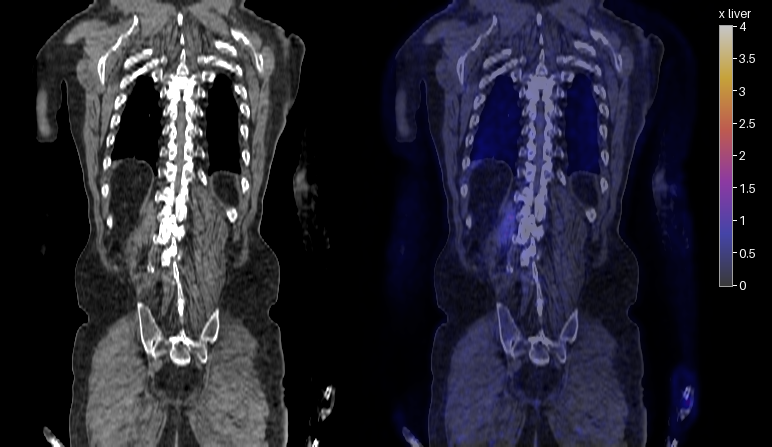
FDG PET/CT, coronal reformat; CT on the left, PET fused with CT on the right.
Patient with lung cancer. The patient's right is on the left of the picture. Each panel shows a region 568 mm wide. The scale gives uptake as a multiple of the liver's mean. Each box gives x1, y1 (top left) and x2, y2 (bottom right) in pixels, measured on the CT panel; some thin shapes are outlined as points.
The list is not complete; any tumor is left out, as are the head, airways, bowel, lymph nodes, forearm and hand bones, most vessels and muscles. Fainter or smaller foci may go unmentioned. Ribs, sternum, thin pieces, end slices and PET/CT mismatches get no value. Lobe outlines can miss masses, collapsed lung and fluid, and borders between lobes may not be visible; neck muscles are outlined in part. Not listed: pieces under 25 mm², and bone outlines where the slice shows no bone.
The plane lies in the back part of the trunk.
Left lower lobe x1=207 y1=78 x2=238 y2=171: mean uptake 0.4 times the liver's. Right lower lobe x1=112 y1=75 x2=160 y2=171: mean uptake 0.5 times the liver's. Left deep back muscles x1=180 y1=200 x2=222 y2=337 and x1=185 y1=16 x2=205 y2=71: mean uptake 0.2 times the liver's. Right deep back muscles, x1=136 y1=269 x2=178 y2=333 and x1=156 y1=16 x2=179 y2=71, mean uptake 0.2 times the liver's. Left gluteus maximus, x1=190 y1=319 x2=263 y2=446, mean uptake 0.2 times the liver's. Right gluteus maximus, x1=87 y1=319 x2=164 y2=446, mean uptake 0.3 times the liver's. The right psoas is at x1=148 y1=222 x2=151 y2=233. Left ilium, x1=201 y1=309 x2=218 y2=343, mean uptake 0.3 times the liver's. Right ilium, x1=138 y1=303 x2=159 y2=349, mean uptake 0.4 times the liver's. Sacrum x1=151 y1=331 x2=206 y2=365: mean uptake 0.3 times the liver's. Left scapula: outline 233,31 240,31 241,34 244,34 245,40 250,41 250,46 254,47 254,52 258,56 261,56 261,71 257,68 253,50 249,49 243,40 235,40. Right scapula at outline 134,19 137,19 137,21 130,33 127,34 127,37 123,37 114,52 110,52 107,56 104,63 102,83 98,74 99,59 105,55 107,50 111,50 115,46 121,34 127,33 129,28 132,27. The vertebrae (parts of 16 levels) are at x1=178 y1=13 x2=181 y2=24 and x1=180 y1=34 x2=183 y2=43 and x1=180 y1=50 x2=185 y2=62 and x1=161 y1=56 x2=166 y2=65 and x1=198 y1=56 x2=203 y2=65 and x1=176 y1=63 x2=188 y2=77 and x1=163 y1=75 x2=201 y2=93 and x1=168 y1=91 x2=179 y2=105 and x1=183 y1=91 x2=197 y2=108 and x1=170 y1=106 x2=176 y2=118 and x1=186 y1=106 x2=193 y2=124 and x1=169 y1=125 x2=175 y2=140 and x1=186 y1=125 x2=192 y2=143 and x1=169 y1=144 x2=175 y2=158 and x1=185 y1=144 x2=192 y2=165 and x1=167 y1=163 x2=175 y2=180 and x1=181 y1=163 x2=193 y2=187 and x1=163 y1=184 x2=172 y2=202 and x1=175 y1=188 x2=188 y2=218 and x1=157 y1=206 x2=180 y2=240 and x1=182 y1=206 x2=185 y2=218 and x1=153 y1=225 x2=164 y2=243 and x1=181 y1=228 x2=184 y2=233 and x1=165 y1=238 x2=176 y2=262 and x1=161 y1=253 x2=166 y2=265 and x1=147 y1=263 x2=153 y2=271 and x1=173 y1=263 x2=178 y2=280 and x1=178 y1=281 x2=183 y2=302 and x1=178 y1=303 x2=182 y2=315, mean uptake 0.4 times the liver's. The right ribs are at x1=125 y1=50 x2=151 y2=68 and outline 152,59 158,59 158,62 153,68 150,68 149,71 141,71 140,74 137,74 132,80 129,80 128,83 125,84 125,87 121,87 122,78 127,78 128,75 132,75 133,72 138,72 139,69 143,69 147,63 152,62 and x1=152 y1=72 x2=162 y2=80 and x1=161 y1=88 x2=166 y2=96 and x1=115 y1=94 x2=124 y2=108 and x1=163 y1=109 x2=168 y2=115 and x1=111 y1=116 x2=119 y2=127 and x1=163 y1=125 x2=168 y2=133 and x1=107 y1=134 x2=114 y2=146 and x1=161 y1=147 x2=167 y2=155 and x1=104 y1=156 x2=109 y2=168 and x1=159 y1=169 x2=162 y2=174 and x1=102 y1=184 x2=107 y2=196 and x1=155 y1=191 x2=160 y2=202 and x1=107 y1=216 x2=111 y2=227. Left ribs: x1=216 y1=41 x2=235 y2=55 and outline 206,56 216,56 217,59 223,59 224,63 239,66 241,74 236,74 235,71 230,71 229,68 224,68 223,65 211,65 210,62 206,62 and x1=202 y1=72 x2=214 y2=80 and x1=235 y1=84 x2=245 y2=99 and x1=198 y1=88 x2=203 y2=96 and x1=240 y1=103 x2=249 y2=118 and x1=196 y1=106 x2=202 y2=115 and x1=241 y1=125 x2=247 y2=140 and x1=194 y1=125 x2=201 y2=133 and x1=197 y1=147 x2=203 y2=155 and x1=242 y1=150 x2=249 y2=165 and x1=198 y1=172 x2=206 y2=183 and x1=242 y1=178 x2=248 y2=193 and x1=228 y1=209 x2=236 y2=221.